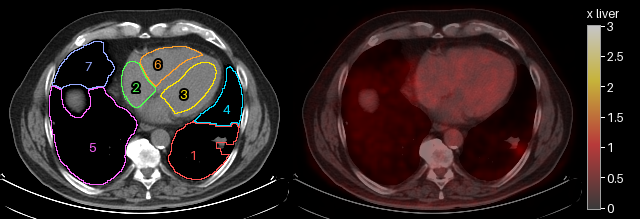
PET/CT with FDG, axial slice; left: CT; right: fused PET/CT.
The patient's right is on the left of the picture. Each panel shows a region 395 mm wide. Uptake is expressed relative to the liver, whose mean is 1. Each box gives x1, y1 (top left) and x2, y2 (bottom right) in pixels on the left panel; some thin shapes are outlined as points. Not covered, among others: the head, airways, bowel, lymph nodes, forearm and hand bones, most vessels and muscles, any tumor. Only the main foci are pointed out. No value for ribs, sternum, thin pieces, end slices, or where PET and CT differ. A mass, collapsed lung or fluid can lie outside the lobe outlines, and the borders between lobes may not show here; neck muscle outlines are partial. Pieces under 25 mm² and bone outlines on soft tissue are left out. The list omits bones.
Level of the lung bases and upper abdomen.
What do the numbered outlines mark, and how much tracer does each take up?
1: left lower lobe, mean uptake 0.3 times the liver's
2: right atrium, mean uptake 0.6 times the liver's
3: left ventricle, mean uptake 0.6 times the liver's
4: left upper lobe, mean uptake 0.1 times the liver's
5: right lower lobe, mean uptake 0.4 times the liver's
6: right ventricle, mean uptake 0.5 times the liver's
7: right middle lobe, mean uptake 0.3 times the liver's
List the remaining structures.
Liver: x1=67 y1=90 x2=81 y2=108
Myocardium: outline 203,55 216,60 221,68 218,88 209,103 196,115 178,118 175,114 194,107 209,91 216,78 215,65 209,61 197,62 164,88 160,94 157,86 180,65; mean uptake 0.5 times the liver's
Left atrium: x1=143 y1=97 x2=174 y2=120; mean uptake 0.4 times the liver's
Aorta: x1=151 y1=129 x2=169 y2=146; mean uptake 0.6 times the liver's
Left deep back muscles: x1=152 y1=182 x2=184 y2=196; mean uptake 0.3 times the liver's
Right deep back muscles: x1=114 y1=183 x2=143 y2=198; mean uptake 0.2 times the liver's